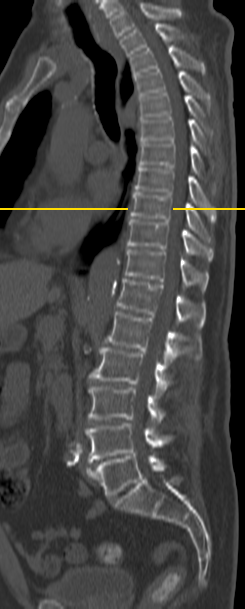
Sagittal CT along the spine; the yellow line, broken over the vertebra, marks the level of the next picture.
The line crosses the T9 vertebral body.
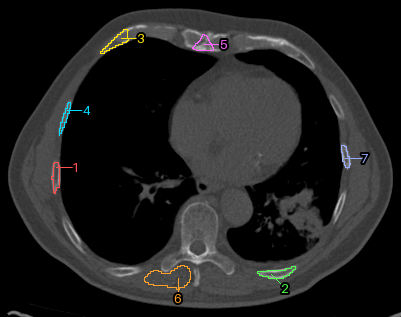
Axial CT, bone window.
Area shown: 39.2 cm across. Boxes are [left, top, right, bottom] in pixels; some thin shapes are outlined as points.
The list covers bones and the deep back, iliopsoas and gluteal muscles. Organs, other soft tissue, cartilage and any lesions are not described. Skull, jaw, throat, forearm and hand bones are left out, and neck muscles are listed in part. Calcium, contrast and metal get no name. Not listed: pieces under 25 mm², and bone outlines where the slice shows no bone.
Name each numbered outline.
1: right 7th rib
2: left 9th rib
3: right 5th rib
4: right 6th rib
5: sternum
6: right deep back muscles
7: left 7th rib
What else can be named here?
Part of T8: [194, 268, 198, 284]
T9 vertebra: [160, 202, 233, 273]
Left 5th rib: outline 277,39 286,40 290,45 300,49 313,63 313,68 288,55 286,48 280,47 273,41
Left 6th rib: [330, 96, 343, 118]
Left 8th rib: [333, 193, 344, 224]
Right 8th rib: [63, 219, 86, 253]
Right 9th rib: [108, 266, 141, 276]
Left deep back muscles: [202, 265, 252, 292]